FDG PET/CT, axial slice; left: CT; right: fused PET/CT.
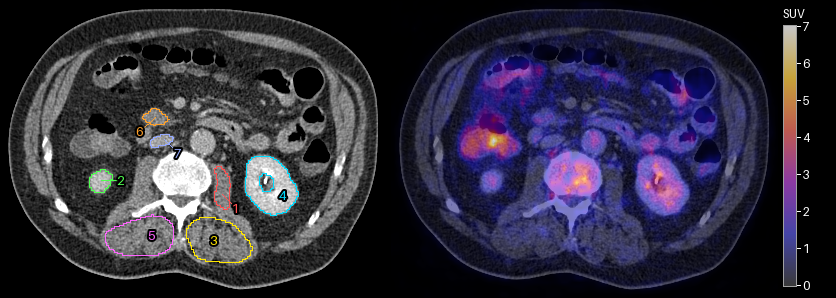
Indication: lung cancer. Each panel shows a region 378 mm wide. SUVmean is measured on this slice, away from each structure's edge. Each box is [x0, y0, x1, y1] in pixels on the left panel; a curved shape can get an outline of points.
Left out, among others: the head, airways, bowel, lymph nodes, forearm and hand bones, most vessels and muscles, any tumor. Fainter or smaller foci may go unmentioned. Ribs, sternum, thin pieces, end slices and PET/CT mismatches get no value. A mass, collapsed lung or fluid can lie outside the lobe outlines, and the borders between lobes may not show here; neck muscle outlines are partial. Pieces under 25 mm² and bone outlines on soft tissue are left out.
The slice passes through the abdomen.
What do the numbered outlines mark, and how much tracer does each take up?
1: left psoas, SUVmean about 0.6
2: right kidney
3: left deep back muscles, SUVmean about 0.6
4: left kidney, SUVmean about 2.4
5: right deep back muscles, SUVmean about 0.6
6: pancreas
7: inferior vena cava
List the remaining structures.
Aorta: [190, 129, 215, 153]; SUVmean about 2.0
Right psoas: [131, 159, 152, 202]; SUVmean about 0.5
Vertebra: [152, 153, 211, 195] and outline 163,199 178,208 197,202 196,210 186,214 179,230 177,216 164,209 162,204 151,207 139,217 132,215 141,208; SUVmean about 2.9
Right ribs: [43, 136, 50, 161] and [56, 199, 67, 212]
Left ribs: [334, 153, 344, 175] and [310, 211, 318, 222]
Further areas of uptake in the abdomen or pelvis: [96, 132, 115, 147]; peak over SUV 7, where the scale ends.